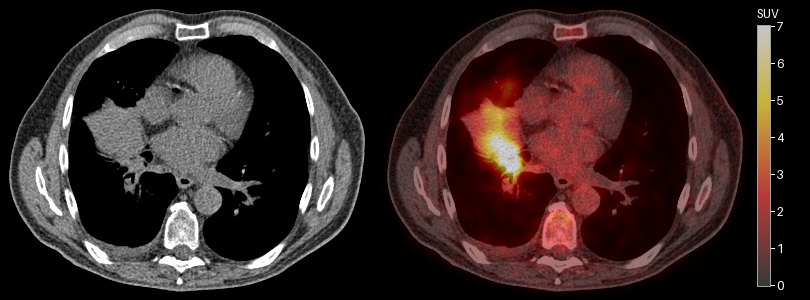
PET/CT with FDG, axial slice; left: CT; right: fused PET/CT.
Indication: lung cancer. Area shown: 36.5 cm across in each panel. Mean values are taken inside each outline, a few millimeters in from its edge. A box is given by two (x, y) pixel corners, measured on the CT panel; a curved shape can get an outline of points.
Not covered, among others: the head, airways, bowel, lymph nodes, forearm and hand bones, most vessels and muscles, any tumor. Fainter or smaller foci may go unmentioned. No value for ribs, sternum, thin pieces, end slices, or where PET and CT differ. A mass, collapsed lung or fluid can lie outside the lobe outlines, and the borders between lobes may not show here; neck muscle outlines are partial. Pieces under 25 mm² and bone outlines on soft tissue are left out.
Thoracic level.
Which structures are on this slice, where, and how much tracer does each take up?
The lower lobe of the left lung is at (205, 147)-(307, 259), mean SUV 0.6. The lower lobe of the right lung is at (69, 119)-(176, 246), mean SUV 0.8. Middle lobe of the right lung outline (172, 46) (173, 51) (153, 73) (133, 105) (130, 101) (137, 97) (139, 84) (129, 77) (120, 84) (118, 97) (113, 92) (102, 95) (100, 106) (80, 117) (86, 126) (77, 118) (75, 120) (74, 99) (78, 86) (97, 59) (107, 55) (134, 64) (159, 63): mean SUV 0.9. The upper lobe of the left lung is at (200, 36)-(310, 166), mean SUV 0.4. Upper lobe of the right lung: (108, 39)-(173, 63). Heart muscle, (209, 87)-(253, 135), mean SUV 1.1. Left atrium, (157, 126)-(222, 169), mean SUV 1.8. Right atrium, (140, 78)-(170, 122), mean SUV 1.5. Right ventricle (177, 55)-(237, 98): mean SUV 1.3. Aorta (171, 96)-(200, 123) and (194, 186)-(222, 215): mean SUV 1.8. Left paraspinal muscles, (186, 269)-(230, 283), mean SUV 0.7. Right paraspinal muscles (131, 266)-(174, 282): mean SUV 0.8. Left scapula at (317, 178)-(333, 210). Right scapula at (35, 168)-(61, 214). The sternum is at (176, 23)-(208, 39). The vertebra is at (164, 203)-(197, 250) and (159, 257)-(203, 271), mean SUV 2.5. Right ribs at (104, 44)-(111, 52) and (63, 98)-(71, 128) and (60, 146)-(67, 172) and (66, 190)-(77, 219) and (86, 241)-(111, 263). Left ribs at (268, 39)-(279, 51) and (303, 86)-(313, 114) and (311, 138)-(317, 160) and (300, 186)-(310, 212) and (248, 246)-(281, 268).
Increased uptake in the chest, right of the midline, next to the lower lobe of the right lung and the middle lobe of the right lung covers (98, 81)-(155, 185) (peak above the display maximum of SUV 7).